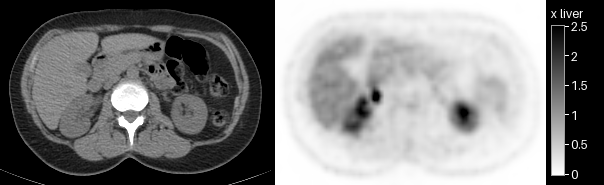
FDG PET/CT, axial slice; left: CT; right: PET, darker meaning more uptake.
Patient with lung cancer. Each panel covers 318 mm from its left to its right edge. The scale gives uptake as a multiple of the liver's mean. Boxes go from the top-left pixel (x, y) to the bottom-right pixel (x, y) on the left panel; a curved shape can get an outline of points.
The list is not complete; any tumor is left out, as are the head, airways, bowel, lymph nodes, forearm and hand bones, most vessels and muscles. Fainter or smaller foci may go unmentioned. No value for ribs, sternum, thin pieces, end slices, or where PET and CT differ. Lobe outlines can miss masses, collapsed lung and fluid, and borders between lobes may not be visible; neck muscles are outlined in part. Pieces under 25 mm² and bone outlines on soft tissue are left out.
Abdominal level.
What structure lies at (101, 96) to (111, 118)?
Right psoas.
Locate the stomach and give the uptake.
At (145, 40) to (164, 60); mean uptake 0.5 times the liver's.
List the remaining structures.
Left kidney: (171, 94) to (206, 133); mean uptake 1.4 times the liver's
Gallbladder: (75, 62) to (91, 75)
Left psoas: (149, 95) to (159, 114)
Right deep back muscles: (76, 129) to (127, 158); mean uptake 0.4 times the liver's
Left deep back muscles: (136, 125) to (186, 156); mean uptake 0.3 times the liver's
Right kidney: (60, 94) to (92, 137); mean uptake 1.6 times the liver's
Vertebra: (111, 86) to (147, 111) and outline (120, 118) (128, 123) (132, 123) (138, 118) (142, 120) (141, 124) (139, 124) (132, 133) (131, 144) (128, 130) (119, 124)
Aorta: (127, 66) to (138, 78)
Pancreas: (101, 55) to (131, 78); mean uptake 0.8 times the liver's
Liver: (32, 31) to (97, 129) and (101, 34) to (156, 55); here 1.0 times the whole liver's mean
Inferior vena cava: (105, 74) to (118, 87)
On PET there is increased uptake at (183, 106) to (193, 121), in or next to the left kidney (peak over 2.5 x liver, where the scale ends). Increased uptake in or close to the right kidney lies at (81, 100) to (92, 117); peak over 2.5 x liver, where the scale ends.
There is also increased uptake at (97, 90) to (104, 100) (peak over 2.5 x liver, where the scale ends).